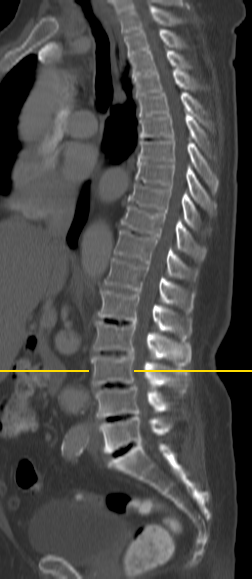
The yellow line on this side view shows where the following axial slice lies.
The line runs through the body of L3.
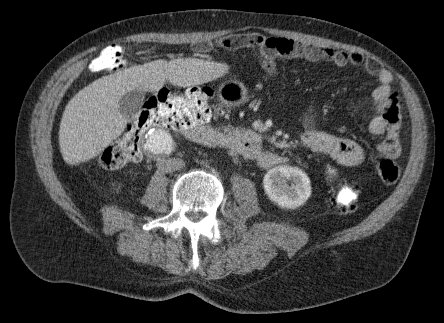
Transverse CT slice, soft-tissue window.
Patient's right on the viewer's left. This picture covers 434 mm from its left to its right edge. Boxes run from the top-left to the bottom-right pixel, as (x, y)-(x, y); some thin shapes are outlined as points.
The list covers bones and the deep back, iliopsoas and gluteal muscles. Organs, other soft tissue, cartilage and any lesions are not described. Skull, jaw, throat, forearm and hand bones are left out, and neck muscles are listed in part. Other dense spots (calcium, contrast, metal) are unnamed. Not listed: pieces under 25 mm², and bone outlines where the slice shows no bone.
The L3 vertebra is at outline (196, 170) (217, 178) (223, 196) (214, 214) (218, 236) (215, 237) (214, 228) (198, 234) (195, 266) (192, 237) (186, 226) (165, 230) (156, 225) (145, 230) (144, 224) (166, 217) (172, 211) (175, 184) (182, 175). Left deep back muscles: (202, 234)-(269, 279). The right deep back muscles are at (121, 232)-(191, 273). Left psoas at (232, 177)-(257, 220). Right psoas: (144, 170)-(167, 209).